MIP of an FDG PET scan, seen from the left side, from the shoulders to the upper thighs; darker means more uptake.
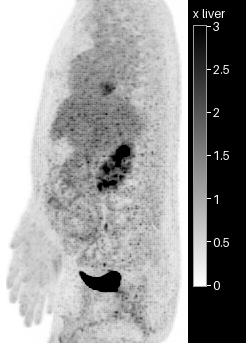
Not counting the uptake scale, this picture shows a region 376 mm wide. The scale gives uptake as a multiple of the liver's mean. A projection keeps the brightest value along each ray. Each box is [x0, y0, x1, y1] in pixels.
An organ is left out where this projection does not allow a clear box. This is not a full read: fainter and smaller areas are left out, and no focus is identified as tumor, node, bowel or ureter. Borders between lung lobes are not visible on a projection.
| Structure | Location | Uptake |
|---|---|---|
| heart | [68, 49, 127, 98] | up to 2.7 x liver |
| liver | [46, 79, 144, 163] | around 1.5 on the scale as projected |
| bladder | [78, 269, 124, 296] | peak above the display maximum of 3 x liver |
| kidney region | [91, 136, 136, 198] | peak above the display maximum of 3 x liver |